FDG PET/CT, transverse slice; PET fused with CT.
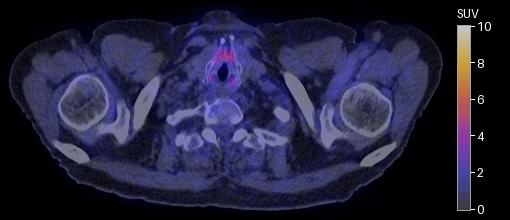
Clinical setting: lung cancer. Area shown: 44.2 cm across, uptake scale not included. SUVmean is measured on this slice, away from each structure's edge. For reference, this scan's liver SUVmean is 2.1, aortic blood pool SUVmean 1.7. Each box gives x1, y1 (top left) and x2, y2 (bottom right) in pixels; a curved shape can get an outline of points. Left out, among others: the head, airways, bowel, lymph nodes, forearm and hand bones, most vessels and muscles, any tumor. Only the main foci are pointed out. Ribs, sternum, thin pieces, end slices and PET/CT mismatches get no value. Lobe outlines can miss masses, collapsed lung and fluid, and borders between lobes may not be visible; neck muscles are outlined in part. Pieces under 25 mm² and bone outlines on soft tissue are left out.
The slice passes through the thoracic inlet.
Outlined structures:
Left lobe of the thyroid: x1=243 y1=66 x2=249 y2=80
Right lobe of the thyroid: x1=193 y1=61 x2=204 y2=82
Left paraspinal muscles: x1=230 y1=147 x2=263 y2=175; mean SUV 1.1
Right paraspinal muscles: x1=185 y1=145 x2=217 y2=175; mean SUV 1.0
Left clavicle: outline 285,72 292,74 301,84 313,110 314,130 290,90 284,77; mean SUV 0.5
Right clavicle: x1=131 y1=76 x2=160 y2=130; mean SUV 0.7
Left humerus: x1=340 y1=83 x2=391 y2=137; mean SUV 0.6
Right humerus: x1=58 y1=74 x2=108 y2=131; mean SUV 0.7
Left scapula: x1=319 y1=106 x2=359 y2=148 and x1=361 y1=143 x2=394 y2=166; mean SUV 0.7
Right scapula: x1=88 y1=103 x2=129 y2=143 and x1=55 y1=142 x2=88 y2=163; mean SUV 0.7
Vertebrae (parts of two levels): x1=205 y1=99 x2=243 y2=123 and x1=202 y1=128 x2=214 y2=135 and x1=233 y1=128 x2=263 y2=151 and x1=184 y1=133 x2=203 y2=149 and x1=204 y1=135 x2=217 y2=144; mean SUV 1.6
Right ribs: x1=167 y1=109 x2=198 y2=124 and x1=175 y1=134 x2=190 y2=144
Left ribs: x1=274 y1=107 x2=289 y2=121 and x1=253 y1=128 x2=287 y2=144
A focus of increased uptake lies in the lower neck, near the midline, at x1=212 y1=48 x2=235 y2=64; SUV up to 4.5 here. A focus of increased uptake lies in the lower neck, near the midline, at x1=229 y1=77 x2=235 y2=85; SUV up to 3.5 here. A focus of increased uptake lies in the lower neck, near the midline, next to the right lobe of the thyroid, at x1=208 y1=73 x2=214 y2=80; SUV up to 3.4 here.